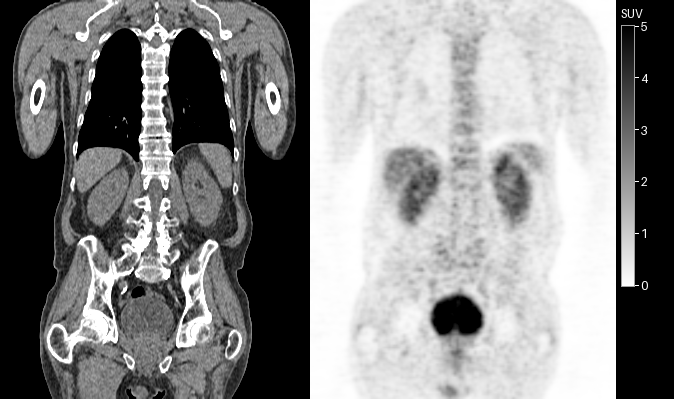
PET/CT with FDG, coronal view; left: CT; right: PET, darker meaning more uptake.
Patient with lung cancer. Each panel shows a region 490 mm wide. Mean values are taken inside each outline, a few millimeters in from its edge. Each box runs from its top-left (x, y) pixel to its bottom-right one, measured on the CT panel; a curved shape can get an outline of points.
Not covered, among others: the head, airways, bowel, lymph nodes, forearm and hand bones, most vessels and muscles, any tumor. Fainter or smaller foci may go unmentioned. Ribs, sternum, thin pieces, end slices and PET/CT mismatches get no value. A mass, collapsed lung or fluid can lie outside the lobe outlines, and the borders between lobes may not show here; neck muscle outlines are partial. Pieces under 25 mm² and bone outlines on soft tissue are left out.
The plane lies in the back part of the trunk.
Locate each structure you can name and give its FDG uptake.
The urinary bladder is at (121, 305) to (172, 334), peak above SUV 5, the top of the scale. Left kidney, (182, 159) to (221, 226), SUVmean 2.8, above the liver. The right kidney is at (87, 169) to (128, 224), SUVmean 3.0, above the liver. The liver is at (75, 146) to (121, 192), SUVmean 2.3. Left lower lobe, (169, 30) to (232, 151), SUVmean 0.4, well below the liver. Right lower lobe (77, 56) to (140, 160): SUVmean 0.5, well below the liver. Right upper lobe (94, 30) to (140, 76): SUVmean 0.4, well below the liver. The spleen is at (198, 142) to (231, 186), SUVmean 1.4, below the liver. The aorta is at (165, 109) to (170, 113). Left deep back muscles (160, 7) to (177, 27): SUVmean 0.9. Right deep back muscles, (134, 4) to (153, 27), SUVmean 0.8. Left gluteus maximus (213, 362) to (230, 389): SUVmean 0.6. Right gluteus maximus: (62, 373) to (68, 385). Left gluteus medius, (207, 251) to (236, 327), SUVmean 0.6. Right gluteus medius, (52, 247) to (83, 323), SUVmean 0.7. The left gluteus minimus is at (204, 277) to (222, 327), SUVmean 0.8. Right gluteus minimus, outline (84, 273) (88, 273) (89, 286) (83, 308) (78, 316) (70, 319) (67, 323) (61, 323) (71, 312) (76, 302) (80, 291) (80, 281), SUVmean 0.7. Left psoas (171, 172) to (186, 222): SUVmean 0.7. Left iliacus: (190, 255) to (195, 265). The right psoas is at (127, 170) to (138, 198). The right iliopsoas is at (96, 247) to (108, 269). Left ilium and acetabulum (176, 240) to (217, 347): SUVmean 0.7. Left inferior pubic (ischiopubic) ramus and ischium, (160, 356) to (171, 372), SUVmean 1.0. Right ilium and acetabulum (78, 234) to (116, 342): SUVmean 0.7. Right inferior pubic (ischiopubic) ramus at (123, 354) to (133, 370). Sacrum, (135, 245) to (178, 282) and (113, 244) to (140, 274), SUVmean 1.3. The left femur is at (226, 330) to (240, 359) and (191, 322) to (209, 342), SUVmean 0.3. Right femur, (46, 315) to (107, 362), SUVmean 0.4. Left humerus, (265, 82) to (279, 113), SUVmean 0.5. The right humerus is at (30, 79) to (44, 113), SUVmean 0.5. Left scapula, outline (191, 0) (195, 0) (195, 1) (196, 2) (198, 2) (198, 3) (199, 4) (200, 4) (200, 5) (201, 6) (205, 6) (206, 7) (209, 7) (209, 8) (211, 11) (214, 11) (214, 12) (215, 13) (216, 13) (216, 14) (220, 21) (220, 27) (221, 28) (221, 29) (222, 30) (229, 30) (229, 31) (231, 34) (231, 35) (229, 37) (229, 38) (221, 38) (221, 37) (220, 36) (220, 34) (219, 33) (219, 22) (218, 21) (218, 19) (217, 18) (217, 17) (216, 16) (215, 16) (215, 15) (214, 14) (213, 14) (213, 13) (212, 12) (210, 12) (210, 11) (209, 10) (207, 10) (207, 9) (206, 8) (205, 8) (205, 7) (204, 6) (197, 6) (196, 5) (193, 5) (193, 2) (192, 1) (191, 1), SUVmean 0.9. The right scapula is at outline (100, 0) (118, 1) (106, 10) (99, 12) (88, 22) (86, 40) (82, 42) (78, 40) (76, 32) (84, 32) (88, 17) (105, 5). The vertebrae (parts of 16 levels) are at (155, 2) to (157, 8) and (155, 13) to (157, 21) and (148, 22) to (165, 33) and (143, 32) to (153, 40) and (160, 32) to (168, 42) and (141, 49) to (164, 65) and (141, 66) to (167, 78) and (141, 79) to (167, 93) and (143, 94) to (165, 106) and (141, 105) to (164, 121) and (139, 122) to (168, 138) and (139, 139) to (172, 154) and (141, 157) to (170, 173) and (143, 176) to (151, 188) and (158, 176) to (167, 188) and (134, 197) to (149, 209) and (160, 199) to (168, 211) and (127, 212) to (150, 231) and (157, 214) to (177, 231) and (125, 229) to (149, 246) and (157, 230) to (180, 244), SUVmean 1.7. Right ribs: (132, 28) to (140, 35) and (99, 34) to (109, 44) and (141, 41) to (144, 51) and (92, 51) to (98, 61) and (88, 69) to (93, 81) and (85, 92) to (90, 104) and (77, 114) to (83, 126) and (73, 140) to (76, 154) and (70, 178) to (73, 190). The left ribs are at (169, 30) to (179, 38) and (200, 30) to (212, 40) and (165, 45) to (168, 55) and (213, 49) to (220, 61) and (221, 69) to (225, 83) and (224, 94) to (229, 108) and (230, 120) to (234, 130) and (233, 148) to (237, 160) and (233, 184) to (236, 194).
On PET there is increased uptake at (122, 296) to (170, 334), in or next to the urinary bladder (peak above SUV 5, the top of the scale). Increased uptake in or close to the right kidney lies at (102, 185) to (105, 188); peak SUV 4.2 in this picture.